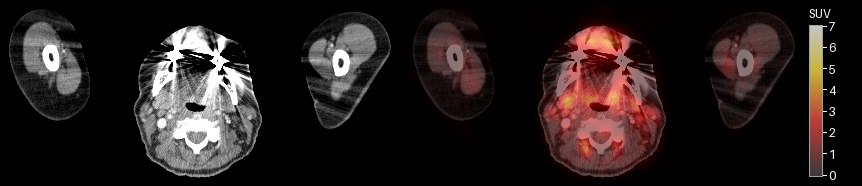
[18F]FDG PET/CT, transverse slice; left: CT; right: fused PET/CT.
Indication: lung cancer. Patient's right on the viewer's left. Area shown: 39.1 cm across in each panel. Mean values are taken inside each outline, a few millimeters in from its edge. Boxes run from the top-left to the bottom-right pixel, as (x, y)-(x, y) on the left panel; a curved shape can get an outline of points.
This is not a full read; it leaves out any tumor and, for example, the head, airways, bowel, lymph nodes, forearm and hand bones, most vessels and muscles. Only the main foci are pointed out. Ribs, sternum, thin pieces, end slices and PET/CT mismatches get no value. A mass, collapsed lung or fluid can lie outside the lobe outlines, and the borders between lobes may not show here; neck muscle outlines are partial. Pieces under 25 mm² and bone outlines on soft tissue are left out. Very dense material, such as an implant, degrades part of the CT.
Level of the upper cervical spine.
[{"structure": "left humerus", "location": "(333, 48)-(349, 75)", "uptake": "SUVmean 0.3"}, {"structure": "right humerus", "location": "(43, 44)-(58, 70)", "uptake": "SUVmean 0.4"}, {"structure": "cervical vertebra", "location": "(174, 118)-(218, 152)"}]
A focus of increased uptake lies at the level of the upper neck, right of the midline, in front of the spine, at (160, 97)-(167, 104); peak SUV 4.2 in this picture. Focal uptake at the level of the upper neck, left of the midline, in front of the spine, at (207, 95)-(212, 100): peak SUV 3.8 in this picture.